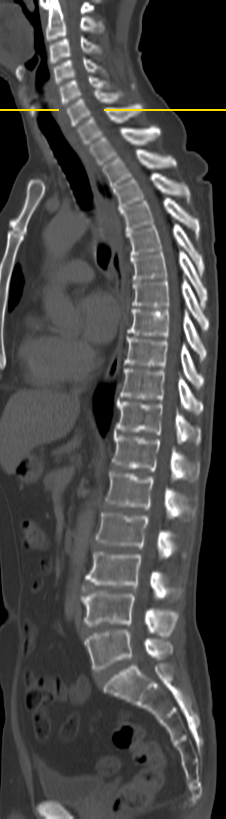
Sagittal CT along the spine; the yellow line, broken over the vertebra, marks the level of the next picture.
The slice is at C6.
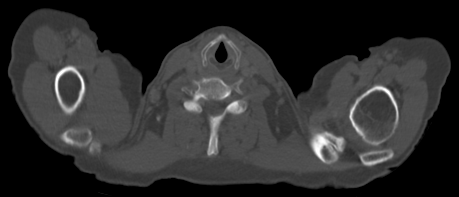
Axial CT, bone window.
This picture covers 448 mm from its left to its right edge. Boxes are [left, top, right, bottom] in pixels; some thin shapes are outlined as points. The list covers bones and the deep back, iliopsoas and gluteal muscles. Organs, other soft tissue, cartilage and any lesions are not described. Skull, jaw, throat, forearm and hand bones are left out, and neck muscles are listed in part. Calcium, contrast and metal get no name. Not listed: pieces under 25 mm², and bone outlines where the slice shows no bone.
[{"structure": "C6 vertebra", "location": "[182, 78, 242, 111]"}, {"structure": "part of C7", "location": "outline 237,100 245,101 245,103 247,104 247,106 245,107 244,111 242,111 241,113 232,113 231,111 226,111 225,113 222,115 221,120 219,121 219,123 218,124 218,128 216,129 216,148 218,149 218,153 216,154 214,154 213,153 208,154 209,138 211,137 211,124 209,123 209,118 211,117 218,117 219,115 224,114 225,113 225,109 226,107 228,106 228,104 230,104 232,101 236,101"}, {"structure": "left clavicle", "location": "[308, 126, 344, 163]"}, {"structure": "right clavicle", "location": "[89, 139, 101, 153]"}, {"structure": "left humerus", "location": "[349, 85, 398, 147]"}, {"structure": "right humerus", "location": "[55, 65, 85, 116]"}, {"structure": "left scapula", "location": "[360, 148, 392, 166]"}, {"structure": "right scapula", "location": "[59, 127, 91, 147]"}, {"structure": "left deep back muscles (part)", "location": "[222, 121, 251, 153]"}, {"structure": "right deep back muscles (part)", "location": "[177, 120, 202, 148]"}]